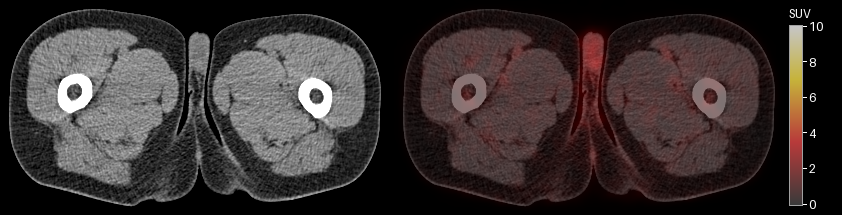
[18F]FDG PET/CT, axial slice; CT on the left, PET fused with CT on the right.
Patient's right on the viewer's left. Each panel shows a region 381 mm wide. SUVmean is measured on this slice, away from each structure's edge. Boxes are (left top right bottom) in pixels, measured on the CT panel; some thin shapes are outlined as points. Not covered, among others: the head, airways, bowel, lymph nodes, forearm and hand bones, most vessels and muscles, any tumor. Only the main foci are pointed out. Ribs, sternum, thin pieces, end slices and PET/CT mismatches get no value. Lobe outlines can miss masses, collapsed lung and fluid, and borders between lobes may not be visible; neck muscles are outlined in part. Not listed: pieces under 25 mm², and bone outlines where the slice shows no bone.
Upper thighs.
The left gluteus maximus is at (278 131 330 174), SUVmean about 0.5. Right gluteus maximus (58 129 126 180): SUVmean about 0.5. The left femur is at (298 77 332 117), SUVmean about 0.8. The right femur is at (57 73 92 112), SUVmean about 0.7.